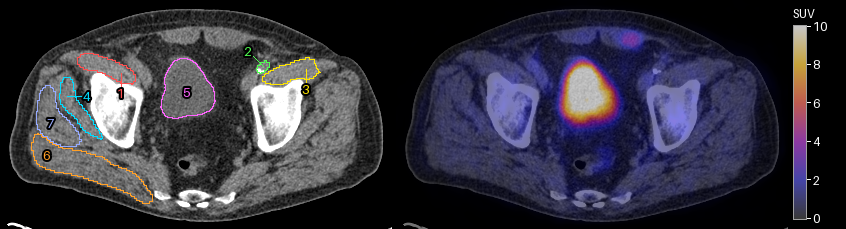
PET/CT with FDG, transverse slice; left: CT; right: fused PET/CT.
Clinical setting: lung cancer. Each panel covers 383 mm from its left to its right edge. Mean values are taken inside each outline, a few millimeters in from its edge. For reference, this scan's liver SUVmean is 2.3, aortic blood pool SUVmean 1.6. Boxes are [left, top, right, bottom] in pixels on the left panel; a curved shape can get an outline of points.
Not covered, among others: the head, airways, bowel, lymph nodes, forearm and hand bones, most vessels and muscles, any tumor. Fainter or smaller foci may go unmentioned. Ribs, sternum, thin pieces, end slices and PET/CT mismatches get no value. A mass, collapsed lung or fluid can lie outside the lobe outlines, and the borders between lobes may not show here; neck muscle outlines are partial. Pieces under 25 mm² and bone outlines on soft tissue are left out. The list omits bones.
The slice passes through the pelvis.
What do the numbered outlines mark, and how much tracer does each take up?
1: right iliopsoas, SUVmean 1.0
2: left external iliac or femoral artery
3: left iliopsoas, SUVmean 1.0
4: right gluteus minimus, SUVmean 0.9
5: urinary bladder, peak above SUV 10, the top of the scale
6: right gluteus maximus, SUVmean 0.6
7: right gluteus medius, SUVmean 0.8
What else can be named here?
Right external iliac or femoral artery: [127, 57, 139, 69]
Left external iliac or femoral vein: [242, 70, 256, 89]
Right external iliac or femoral vein: [136, 65, 152, 86]
Left gluteus maximus: [240, 151, 347, 204]; SUVmean 0.7
Left gluteus medius: outline 347,87 355,93 355,103 352,133 346,149 310,160 284,163 288,154 306,145 327,127 333,115 334,96; SUVmean 0.8
Left gluteus minimus: outline 324,82 332,87 326,113 298,146 290,147 310,110 314,90; SUVmean 0.8